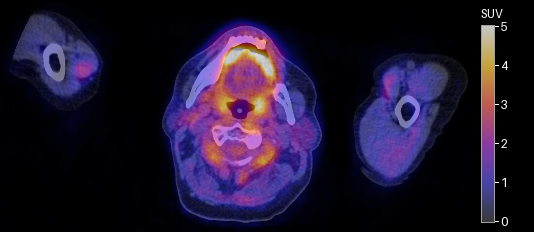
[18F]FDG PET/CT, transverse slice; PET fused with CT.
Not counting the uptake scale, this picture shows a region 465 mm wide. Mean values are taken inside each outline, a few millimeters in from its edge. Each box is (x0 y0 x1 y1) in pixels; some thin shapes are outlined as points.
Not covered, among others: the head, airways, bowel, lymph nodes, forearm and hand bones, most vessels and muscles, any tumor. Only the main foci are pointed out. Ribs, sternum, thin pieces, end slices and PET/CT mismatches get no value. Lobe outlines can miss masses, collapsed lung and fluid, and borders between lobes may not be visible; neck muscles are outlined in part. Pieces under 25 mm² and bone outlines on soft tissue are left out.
Level of the upper cervical spine.
On this slice:
- Left humerus: (395 95 418 127); mean SUV 0.6
- Right humerus: (43 42 64 81); mean SUV 0.5
- Cervical vertebrae (parts of two levels): (211 123 261 147) and (234 157 250 165); mean SUV 1.8
An area of increased uptake lies at the level of the upper neck, over 4 cm in front of the spine, covering (219 45 276 85); peak above the display maximum of SUV 5. A focus of increased uptake lies at the level of the upper neck, left of the midline, in front of the spine, at (250 87 272 115); SUV up to 4.9 here. A focus of increased uptake lies at the level of the upper neck, right of the midline, in front of the spine, at (217 91 233 113); SUV up to 4.3 here. There is a focus of increased uptake at the level of the upper neck, left of the midline, beside the spine (SUV up to 4.1 here), at (257 150 273 164). Focal uptake at the level of the upper neck, right of the midline, beside the spine, at (209 148 218 161): SUV up to 3.6 here. A focus of increased uptake lies at the level of the upper neck, left of the midline, next to the spine, at (245 118 256 130); SUV up to 3.5 here. Uptake next to a vertebra can come from degenerative change or muscle, though infection, inflammation or a tumor can look alike.